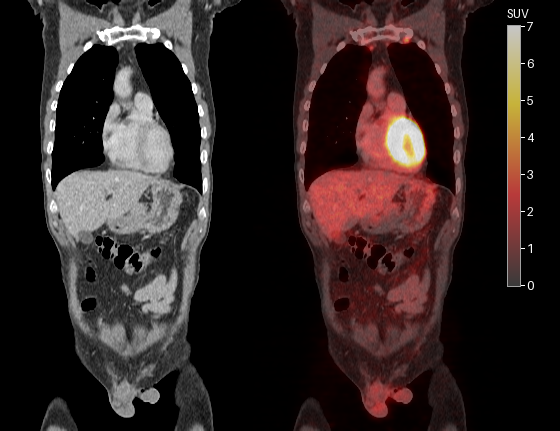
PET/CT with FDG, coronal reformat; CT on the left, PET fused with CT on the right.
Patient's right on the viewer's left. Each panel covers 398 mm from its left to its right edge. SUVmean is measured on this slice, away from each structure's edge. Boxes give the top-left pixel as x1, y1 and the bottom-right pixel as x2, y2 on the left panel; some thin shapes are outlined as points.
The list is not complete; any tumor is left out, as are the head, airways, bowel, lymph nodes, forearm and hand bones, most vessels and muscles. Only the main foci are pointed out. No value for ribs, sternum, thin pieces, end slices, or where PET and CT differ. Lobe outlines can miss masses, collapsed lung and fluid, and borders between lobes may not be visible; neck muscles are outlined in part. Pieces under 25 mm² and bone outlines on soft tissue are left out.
The plane lies in the front part of the trunk.
The gallbladder is at x1=78 y1=230 x2=92 y2=243, SUVmean 1.9. Liver, x1=56 y1=171 x2=167 y2=237, SUVmean 2.2. The left lower lobe is at x1=175 y1=137 x2=200 y2=190, SUVmean 0.2. The right lower lobe is at x1=52 y1=154 x2=103 y2=188, SUVmean 0.4. Right middle lobe, x1=52 y1=99 x2=108 y2=158, SUVmean 0.4. Left upper lobe, x1=135 y1=45 x2=199 y2=162, SUVmean 0.3. The right upper lobe is at x1=59 y1=47 x2=117 y2=104, SUVmean 0.3. The pancreas is at x1=129 y1=202 x2=145 y2=216. The stomach is at x1=107 y1=184 x2=181 y2=233, SUVmean 1.4. Myocardium, x1=139 y1=120 x2=174 y2=173, above SUV 7, the top of the scale. The right atrium is at x1=100 y1=103 x2=119 y2=158, SUVmean 1.6. Left ventricle x1=148 y1=129 x2=169 y2=170: SUVmean 6.6. The right ventricle is at x1=114 y1=103 x2=153 y2=170, SUVmean 2.5. Aorta x1=114 y1=69 x2=130 y2=96: SUVmean 1.7. Portal and splenic vein at x1=106 y1=189 x2=111 y2=194. The pulmonary artery is at x1=134 y1=92 x2=152 y2=108, SUVmean 1.7. Sternum: x1=107 y1=24 x2=145 y2=44. The right ribs are at x1=84 y1=43 x2=92 y2=51 and x1=68 y1=64 x2=73 y2=74 and x1=56 y1=82 x2=61 y2=91 and x1=51 y1=101 x2=56 y2=110 and x1=50 y1=122 x2=54 y2=130 and x1=48 y1=142 x2=52 y2=153 and x1=46 y1=169 x2=50 y2=183 and x1=50 y1=201 x2=56 y2=211. Left ribs: x1=153 y1=30 x2=158 y2=36 and x1=163 y1=41 x2=170 y2=48 and x1=182 y1=66 x2=186 y2=74 and x1=191 y1=84 x2=195 y2=93 and x1=198 y1=105 x2=202 y2=115 and x1=201 y1=127 x2=204 y2=136 and x1=200 y1=150 x2=205 y2=162 and x1=201 y1=178 x2=205 y2=192 and x1=201 y1=208 x2=204 y2=215.